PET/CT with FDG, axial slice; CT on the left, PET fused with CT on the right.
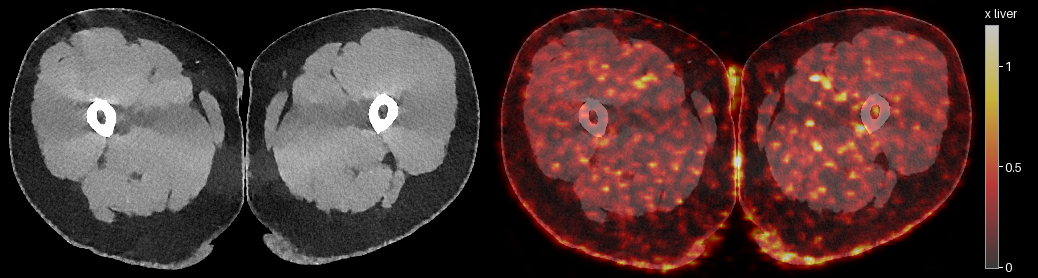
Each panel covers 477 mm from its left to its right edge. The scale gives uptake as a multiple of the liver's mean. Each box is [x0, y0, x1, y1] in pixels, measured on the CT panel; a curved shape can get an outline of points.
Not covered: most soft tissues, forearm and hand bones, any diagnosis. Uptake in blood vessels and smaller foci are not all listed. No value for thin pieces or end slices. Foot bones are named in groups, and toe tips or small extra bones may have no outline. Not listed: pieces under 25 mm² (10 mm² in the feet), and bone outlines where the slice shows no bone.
The slice passes through the thighs.
Structures:
- Left femur: [370, 92, 398, 132]; about 0.3 x liver
- Right femur: [85, 98, 115, 135]; about 0.2 x liver
Focal uptake in the left thigh, at [318, 75, 338, 87]: peak above the display maximum of 1.2 x liver. There is a focus of increased uptake between the thighs (peak above the display maximum of 1.2 x liver), at [241, 152, 249, 178]. A focus of increased uptake lies in the left thigh, next to the left femur, at [364, 125, 373, 130]; peak above the display maximum of 1.2 x liver. Blood vessels and other physiologic uptake can look like this, as can disease.